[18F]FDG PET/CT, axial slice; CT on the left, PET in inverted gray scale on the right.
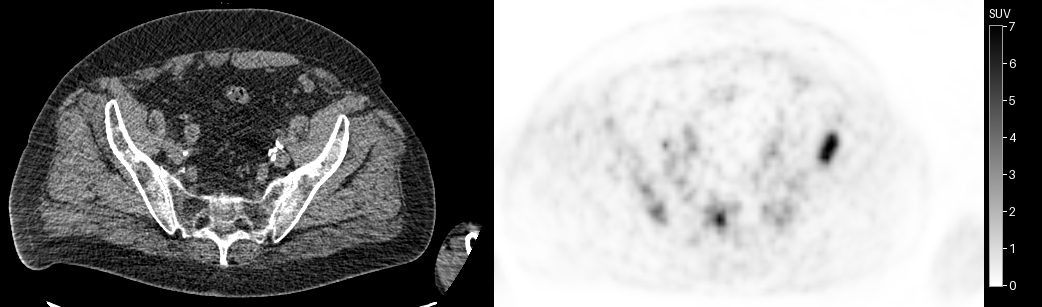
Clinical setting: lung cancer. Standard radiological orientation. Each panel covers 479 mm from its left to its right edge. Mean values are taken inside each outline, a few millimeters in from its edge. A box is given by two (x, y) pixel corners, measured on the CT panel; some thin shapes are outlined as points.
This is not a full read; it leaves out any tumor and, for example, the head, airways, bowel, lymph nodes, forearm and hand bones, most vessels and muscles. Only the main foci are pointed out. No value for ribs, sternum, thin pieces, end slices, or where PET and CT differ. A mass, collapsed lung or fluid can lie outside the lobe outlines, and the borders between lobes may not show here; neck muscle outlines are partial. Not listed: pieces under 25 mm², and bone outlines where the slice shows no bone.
Pelvis.
| Structure | Location | Uptake |
|---|---|---|
| left iliac artery | (277, 136)-(285, 147) | - |
| right iliac artery | (164, 139)-(173, 149) | - |
| left iliac vein | (275, 151)-(289, 167) | - |
| right iliac vein | (167, 145)-(182, 159) | - |
| left deep back muscles | (232, 243)-(257, 264) | SUVmean 0.6 |
| right deep back muscles | (184, 239)-(216, 261) | SUVmean 0.7 |
| left gluteus maximus | (277, 223)-(394, 261) | SUVmean 0.4 |
| right gluteus maximus | (41, 202)-(169, 253) | SUVmean 0.3 |
| left gluteus medius | (307, 130)-(399, 221) | SUVmean 0.5 |
| right gluteus medius | (50, 108)-(139, 209) | SUVmean 0.5 |
| left gluteus minimus | outline (361, 120) (373, 123) (376, 135) (359, 167) (337, 187) (327, 189) (327, 179) (349, 153) (352, 128) | SUVmean 0.6 |
| right gluteus minimus | outline (92, 99) (100, 100) (103, 130) (109, 147) (125, 168) (123, 176) (98, 150) (87, 113) (87, 102) | SUVmean 0.7 |
| left iliopsoas | (286, 96)-(357, 164) | SUVmean 0.6 |
| right iliopsoas | (109, 83)-(163, 153) | SUVmean 0.4 |
| left ilium | outline (342, 113) (349, 119) (349, 141) (343, 160) (320, 185) (292, 229) (281, 240) (274, 241) (273, 218) (290, 186) (291, 173) (312, 161) (324, 149) | SUVmean 1.4 away from the focus |
| right ilium | outline (110, 99) (117, 102) (121, 121) (131, 140) (160, 172) (172, 213) (174, 230) (171, 234) (165, 232) (150, 214) (132, 176) (110, 148) (106, 132) (106, 104) | SUVmean 1.3 |
| sacrum | (161, 172)-(290, 260) | SUVmean 0.9 outside the focus |
There is a focus of increased uptake in the left ilium (peak above SUV 7, the top of the scale), at (326, 134)-(343, 162). There is a focus of increased uptake in the sacrum (peak SUV 6.6 in this picture), at (220, 213)-(230, 225).